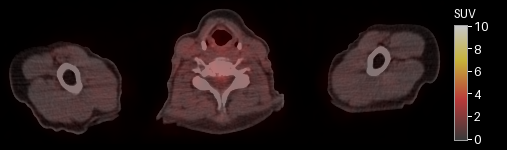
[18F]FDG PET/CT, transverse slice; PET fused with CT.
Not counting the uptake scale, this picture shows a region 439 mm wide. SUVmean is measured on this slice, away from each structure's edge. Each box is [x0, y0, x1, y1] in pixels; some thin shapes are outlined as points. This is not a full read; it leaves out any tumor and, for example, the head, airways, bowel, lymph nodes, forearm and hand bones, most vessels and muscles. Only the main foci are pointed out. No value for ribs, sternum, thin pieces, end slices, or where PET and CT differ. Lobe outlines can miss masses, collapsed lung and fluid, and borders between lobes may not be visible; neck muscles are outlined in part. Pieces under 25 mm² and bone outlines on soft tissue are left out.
Level of the lower cervical spine.
Left deep back muscles (part), [228, 94, 249, 113], SUVmean about 0.8. Right deep back muscles (part), [190, 96, 212, 113], SUVmean about 1.0. Left humerus [367, 46, 390, 76]: SUVmean about 0.4. Right humerus, [57, 63, 81, 93], SUVmean about 0.5. The cervical vertebrae (parts of two levels) are at outline 196,57 206,65 216,60 233,65 241,59 235,69 249,68 242,73 249,82 231,89 220,110 216,96 209,89 199,89 194,83 209,83 222,94 236,76 233,73 202,75 194,72 194,68 205,69 202,64 197,64 and [193, 77, 207, 84], SUVmean about 1.6.